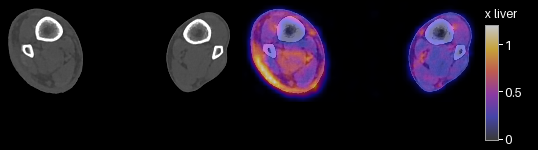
18F-FDG PET/CT, axial slice (bone window); left: CT; right: fused PET/CT.
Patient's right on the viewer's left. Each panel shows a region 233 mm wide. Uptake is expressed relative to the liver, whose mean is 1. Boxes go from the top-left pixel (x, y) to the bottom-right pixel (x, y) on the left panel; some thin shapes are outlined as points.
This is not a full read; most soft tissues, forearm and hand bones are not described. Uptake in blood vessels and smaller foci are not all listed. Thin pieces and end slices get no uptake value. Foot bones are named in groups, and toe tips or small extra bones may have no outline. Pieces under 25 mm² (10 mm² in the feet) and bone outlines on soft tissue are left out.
Lower legs.
[{"structure": "left fibula", "location": "(213, 44) to (224, 58)"}, {"structure": "right fibula", "location": "(22, 44) to (33, 57)"}, {"structure": "left tibia", "location": "(183, 18) to (212, 45)", "uptake": "mean uptake 0.1 times the liver's"}, {"structure": "right tibia", "location": "(34, 16) to (63, 42)", "uptake": "mean uptake 0.1 times the liver's"}]